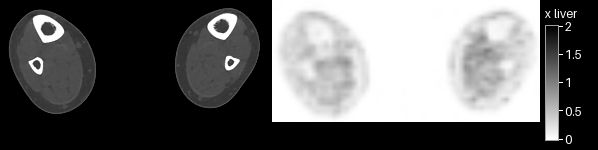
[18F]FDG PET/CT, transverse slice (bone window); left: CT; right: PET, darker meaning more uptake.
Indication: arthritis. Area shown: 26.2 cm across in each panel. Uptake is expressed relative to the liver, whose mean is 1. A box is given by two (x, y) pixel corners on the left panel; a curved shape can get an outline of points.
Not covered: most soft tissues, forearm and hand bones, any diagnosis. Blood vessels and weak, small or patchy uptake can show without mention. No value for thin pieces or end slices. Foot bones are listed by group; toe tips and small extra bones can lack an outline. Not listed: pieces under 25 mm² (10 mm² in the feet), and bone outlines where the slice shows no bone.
The slice passes through the lower legs.
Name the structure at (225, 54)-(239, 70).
Left fibula.
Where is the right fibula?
At (28, 56)-(44, 75).
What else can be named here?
Left tibia: (208, 11)-(237, 39); mean uptake 0.1 times the liver's
Right tibia: (33, 13)-(64, 42); mean uptake 0.1 times the liver's